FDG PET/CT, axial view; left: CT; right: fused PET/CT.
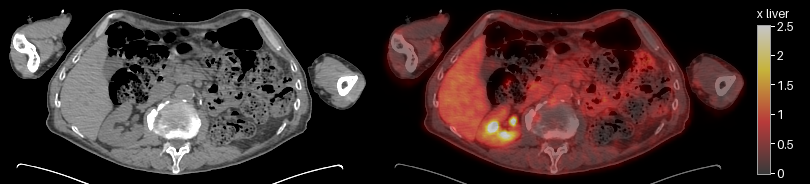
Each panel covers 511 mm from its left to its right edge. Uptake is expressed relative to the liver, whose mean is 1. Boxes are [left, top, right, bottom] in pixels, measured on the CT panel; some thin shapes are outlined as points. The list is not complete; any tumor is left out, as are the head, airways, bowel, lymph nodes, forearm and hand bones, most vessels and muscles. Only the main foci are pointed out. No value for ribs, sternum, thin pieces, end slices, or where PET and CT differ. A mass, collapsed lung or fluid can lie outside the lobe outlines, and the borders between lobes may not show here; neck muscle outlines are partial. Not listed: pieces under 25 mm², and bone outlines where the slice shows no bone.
Abdomen.
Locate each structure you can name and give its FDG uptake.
The gallbladder is at [104, 56, 121, 75], mean uptake 0.4 times the liver's. Right kidney, [99, 105, 141, 145], mean uptake 1.5 times the liver's. Liver [60, 35, 113, 140]: mean uptake on this slice 1.0 times the whole liver's mean. Pancreas [166, 64, 194, 81]: mean uptake 0.6 times the liver's. The stomach is at [173, 41, 202, 58], mean uptake 0.3 times the liver's. Aorta [175, 84, 193, 101]: mean uptake 0.8 times the liver's. Inferior vena cava [151, 83, 172, 99]: mean uptake 0.9 times the liver's. The left deep back muscles are at [182, 150, 233, 169], mean uptake 0.3 times the liver's. The right deep back muscles are at [123, 149, 171, 169], mean uptake 0.4 times the liver's. Left psoas at [199, 119, 206, 140]. Right psoas: [143, 125, 155, 141]. The left humerus is at [337, 76, 357, 95], mean uptake 0.2 times the liver's. The right humerus is at [13, 33, 39, 71], mean uptake 0.3 times the liver's. Vertebrae (parts of two levels) outline 195,118 196,133 193,136 166,136 178,130 183,133 188,133 190,125 193,122 191,119 and [162, 142, 168, 151] and [166, 147, 188, 172]: mean uptake 0.4 times the liver's. The right ribs are at [73, 54, 80, 61] and [60, 70, 64, 79] and [55, 93, 59, 106] and [72, 126, 82, 136]. Left ribs at [291, 61, 296, 70] and [296, 80, 300, 89] and [294, 99, 299, 109] and [278, 123, 285, 133].
On PET there is increased uptake at [109, 122, 119, 132], [121, 131, 133, 138] and [132, 118, 137, 124], in or next to the right kidney (brightest of these: peak over 2.5 x liver, where the scale ends).